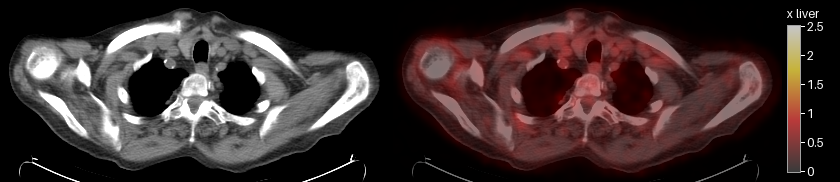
[18F]FDG PET/CT, axial slice; left: CT; right: fused PET/CT.
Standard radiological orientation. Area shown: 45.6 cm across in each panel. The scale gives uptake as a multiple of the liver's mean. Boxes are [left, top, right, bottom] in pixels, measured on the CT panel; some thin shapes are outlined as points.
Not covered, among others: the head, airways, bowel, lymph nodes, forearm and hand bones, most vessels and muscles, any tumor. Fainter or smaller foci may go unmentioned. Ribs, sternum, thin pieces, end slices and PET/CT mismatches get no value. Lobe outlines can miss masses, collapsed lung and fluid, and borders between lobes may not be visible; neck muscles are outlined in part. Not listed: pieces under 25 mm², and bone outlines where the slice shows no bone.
Lower neck and top of the chest.
The upper lobe of the left lung is at [219, 63, 258, 113], about 0.3 x liver. Upper lobe of the right lung, [131, 59, 186, 116], about 0.2 x liver. Left lobe of the thyroid at [209, 42, 219, 55]. Right lobe of the thyroid: [178, 37, 195, 57]. Left paraspinal muscles [198, 119, 225, 138]: about 0.3 x liver. Right paraspinal muscles, [161, 119, 189, 140], about 0.3 x liver. Left clavicle: outline 249,33 270,40 284,53 290,66 268,50 240,35. The right clavicle is at outline 177,22 177,31 160,30 144,34 108,53 109,45 129,30 140,27 171,27. The right humerus is at [27, 48, 58, 80]. The left scapula is at outline 354,63 360,66 366,77 364,97 326,122 314,126 345,93 346,69 and [263, 117, 271, 128], about 0.3 x liver. The right scapula is at outline 38,90 59,98 83,128 84,133 71,127 and [98, 102, 118, 141] and [63, 61, 89, 84]. Vertebrae (parts of two levels) [181, 74, 207, 95] and [166, 100, 191, 120] and [199, 101, 222, 124] and [190, 111, 202, 126]: about 0.6 x liver. The right ribs are at [134, 55, 150, 70] and [119, 89, 128, 103] and [163, 97, 179, 116] and [125, 115, 141, 123]. The left ribs are at [252, 69, 263, 83] and [257, 101, 268, 111] and outline 213,103 229,115 249,118 252,121 247,124 239,124 226,119 213,107.